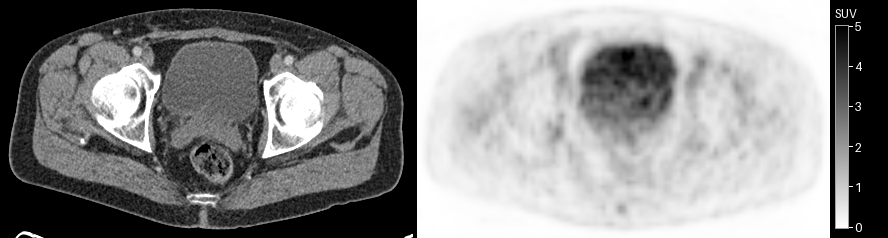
[18F]FDG PET/CT, transverse slice; left: CT; right: PET, darker meaning more uptake.
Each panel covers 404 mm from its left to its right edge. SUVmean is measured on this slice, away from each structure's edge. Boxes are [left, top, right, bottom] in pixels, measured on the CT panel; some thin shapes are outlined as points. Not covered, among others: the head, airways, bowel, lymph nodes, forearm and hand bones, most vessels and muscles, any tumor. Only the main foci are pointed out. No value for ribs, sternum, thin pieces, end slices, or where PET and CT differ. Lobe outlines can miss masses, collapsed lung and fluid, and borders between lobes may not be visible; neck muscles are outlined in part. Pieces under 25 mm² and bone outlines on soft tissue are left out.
The slice passes through the pelvis.
On this slice:
- Urinary bladder: [162, 42, 256, 120]; peak over SUV 5, where the scale ends
- Left external iliac or femoral artery: [285, 54, 293, 64]
- Right external iliac or femoral artery: [132, 47, 141, 55]
- Left external iliac or femoral vein: [271, 59, 284, 73]
- Right external iliac or femoral vein: [142, 51, 153, 66]
- Left gluteus maximus: [228, 150, 375, 207]; SUVmean about 0.6
- Right gluteus maximus: [37, 136, 176, 203]; SUVmean about 0.6
- Left gluteus medius: outline 368,93 375,94 378,104 365,127 361,144 352,150 337,149 340,140 356,129 362,102; SUVmean about 0.9
- Right gluteus medius: [39, 85, 71, 138]; SUVmean about 1.2
- Left gluteus minimus: outline 349,79 355,80 358,87 355,109 335,135 325,138 326,131 342,109; SUVmean about 0.8
- Right gluteus minimus: [65, 107, 93, 129]
- Left iliopsoas: [294, 51, 336, 78]; SUVmean about 1.1
- Right iliopsoas: [88, 40, 130, 66]; SUVmean about 0.8
- Left ilium and acetabulum: [262, 73, 321, 156]; SUVmean about 1.1
- Right hip bone around the acetabulum: [102, 64, 159, 152]; SUVmean about 1.2
- Coccyx or lowest sacrum: [189, 194, 215, 203]
- Left femur: [279, 89, 320, 129]; SUVmean about 0.7
- Right femur: [91, 72, 140, 121]; SUVmean about 0.6
Increased uptake in or close to the urinary bladder lies at [194, 49, 229, 80], [225, 99, 229, 105] and [232, 63, 238, 73]; brightest of these: peak over SUV 5, where the scale ends.